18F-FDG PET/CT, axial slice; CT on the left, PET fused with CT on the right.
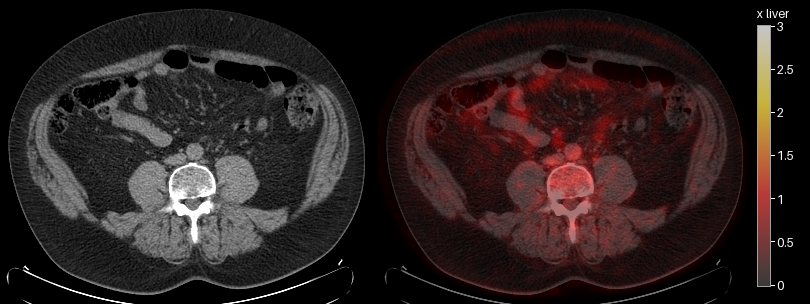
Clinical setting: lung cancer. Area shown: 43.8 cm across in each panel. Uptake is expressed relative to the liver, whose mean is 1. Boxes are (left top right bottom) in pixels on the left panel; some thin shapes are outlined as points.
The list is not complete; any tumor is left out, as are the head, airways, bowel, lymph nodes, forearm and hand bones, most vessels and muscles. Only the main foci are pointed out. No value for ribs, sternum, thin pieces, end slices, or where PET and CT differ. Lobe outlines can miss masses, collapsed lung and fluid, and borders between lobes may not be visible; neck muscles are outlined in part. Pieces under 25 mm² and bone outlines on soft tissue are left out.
Abdominal level.
[{"structure": "aorta", "location": "(186 143 202 159)", "uptake": "about 0.9 x liver"}, {"structure": "IVC", "location": "(168 154 185 163)"}, {"structure": "left paraspinal muscles", "location": "(201 213 257 259)", "uptake": "about 0.4 x liver"}, {"structure": "right paraspinal muscles", "location": "(136 218 189 259)", "uptake": "about 0.3 x liver"}, {"structure": "left psoas muscle", "location": "(217 157 255 201)", "uptake": "about 0.3 x liver"}, {"structure": "right psoas muscle", "location": "(131 163 165 207)", "uptake": "about 0.3 x liver"}, {"structure": "vertebra", "location": "(163 164 214 240)", "uptake": "about 0.9 x liver"}]